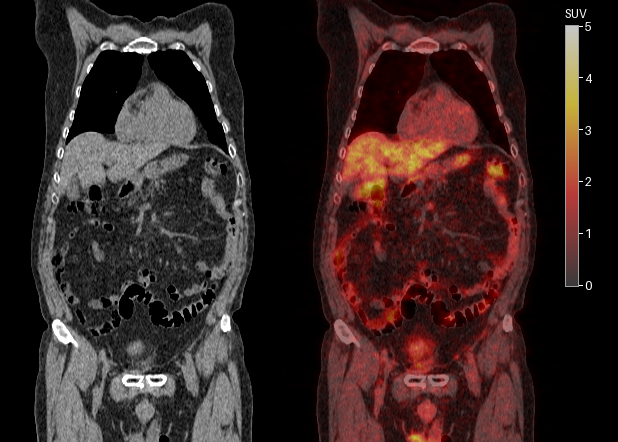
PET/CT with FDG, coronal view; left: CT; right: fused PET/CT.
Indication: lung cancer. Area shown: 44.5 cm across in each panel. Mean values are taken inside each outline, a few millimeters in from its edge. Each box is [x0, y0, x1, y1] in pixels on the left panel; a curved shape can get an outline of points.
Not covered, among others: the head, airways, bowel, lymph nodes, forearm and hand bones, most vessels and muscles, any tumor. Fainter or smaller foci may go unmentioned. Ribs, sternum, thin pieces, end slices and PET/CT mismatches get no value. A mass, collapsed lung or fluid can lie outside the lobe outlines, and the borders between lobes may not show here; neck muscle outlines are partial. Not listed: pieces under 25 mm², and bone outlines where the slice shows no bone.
The plane lies in the front part of the trunk.
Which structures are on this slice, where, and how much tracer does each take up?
Urinary bladder: [129, 343, 140, 353] and [144, 365, 149, 368]. The gallbladder is at [66, 176, 78, 199], SUVmean about 1.5. Liver [59, 131, 168, 186]: SUVmean about 2.5. Right lower lobe at outline 79,118 98,125 105,132 84,130 68,139 66,143 68,131 73,124 73,120 78,120. Right middle lobe [73, 90, 127, 132]: SUVmean about 0.4. Left upper lobe outline 157,51 182,51 196,70 201,73 208,90 210,102 213,105 215,121 222,127 225,151 220,145 213,143 208,138 208,133 195,110 184,98 177,95 166,81 157,76 155,69 148,61 148,54: SUVmean about 0.3. The right upper lobe is at [81, 51, 141, 95], SUVmean about 0.4. Pancreas outline 157,178 165,180 161,192 155,192 152,196 147,196 146,198 139,196 135,207 125,207 126,200 131,195: SUVmean about 0.8. Stomach outline 179,154 188,155 187,160 179,168 164,171 154,179 144,175 139,188 135,190 128,183 128,176 133,172 141,172 150,161: SUVmean about 1.6. Myocardium, [160, 99, 196, 143], SUVmean about 1.3. The right atrium is at [114, 94, 136, 141], SUVmean about 1.1. Left ventricle, [169, 107, 191, 139], SUVmean about 1.2. The right ventricle is at [136, 84, 172, 143], SUVmean about 1.3. The left external iliac or femoral artery is at [185, 350, 198, 389]. Right external iliac or femoral artery: [99, 348, 105, 359]. Left external iliac or femoral vein: [181, 363, 191, 385]. Right external iliac or femoral vein: [101, 358, 109, 377]. Portal and splenic vein at [106, 161, 112, 164]. Left iliopsoas [196, 324, 221, 377]: SUVmean about 0.8. Right iliopsoas [73, 333, 99, 390]: SUVmean about 0.9. The left pubic bone is at [146, 375, 166, 387], SUVmean about 0.7. Left ilium, [220, 313, 229, 330], SUVmean about 0.8. The right ilium is at [52, 318, 75, 345], SUVmean about 0.7. The right pubic bone is at [122, 373, 142, 389], SUVmean about 0.8. Sternum: [126, 37, 155, 53]. Right ribs at [100, 43, 108, 50] and [87, 64, 91, 72] and [76, 86, 80, 96] and [70, 110, 74, 119] and [63, 127, 67, 138] and [57, 148, 62, 156] and [54, 172, 58, 181] and [52, 193, 58, 201]. Left ribs at [176, 43, 184, 48] and [193, 62, 199, 70] and [206, 81, 210, 93] and [214, 105, 218, 115] and [222, 122, 227, 132] and [229, 144, 234, 156] and [237, 172, 242, 183].